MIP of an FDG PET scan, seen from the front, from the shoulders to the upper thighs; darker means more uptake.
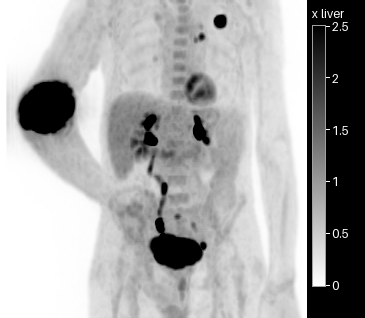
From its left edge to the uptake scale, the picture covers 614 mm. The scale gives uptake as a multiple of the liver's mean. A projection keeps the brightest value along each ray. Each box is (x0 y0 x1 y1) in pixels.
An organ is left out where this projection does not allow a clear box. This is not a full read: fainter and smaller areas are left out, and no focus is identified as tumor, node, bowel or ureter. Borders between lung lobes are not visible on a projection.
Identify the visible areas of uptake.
The heart is at (157 57 217 115), peak over 2.5 x liver, where the scale ends. Liver (107 94 200 180): projected value about 1.1 x the liver's mean. The right kidney is at (125 109 159 165), peak over 2.5 x liver, where the scale ends. Left kidney (189 112 213 150): peak over 2.5 x liver, where the scale ends. Urinary bladder (148 232 206 270): peak over 2.5 x liver, where the scale ends.
An area of increased uptake lies at the level of the chest, 28 cm right of the midline, covering (17 79 74 135); peak over 2.5 x liver, where the scale ends. A focus of increased uptake lies in the left lung field, in or next to the left upper lobe, at (213 14 225 28); peak over 2.5 x liver, where the scale ends. Focal uptake in the left lung field, in or next to the left upper lobe, at (197 32 204 40): peak over 2.5 x liver, where the scale ends.
Further areas of uptake project over the abdomen or pelvis at (154 217 164 233) and (160 182 167 195); highest among them: peak over 2.5 x liver, where the scale ends.